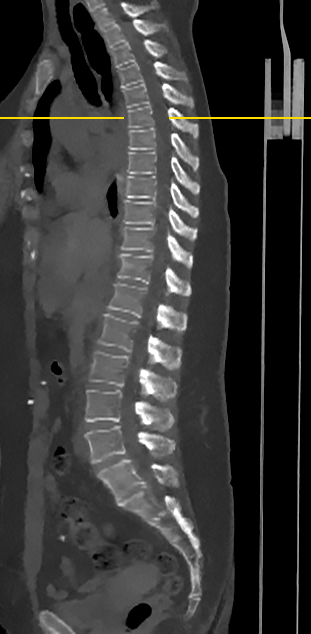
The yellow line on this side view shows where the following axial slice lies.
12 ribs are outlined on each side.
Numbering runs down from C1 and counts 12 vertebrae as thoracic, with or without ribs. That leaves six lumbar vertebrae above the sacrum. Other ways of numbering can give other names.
Level: T6.
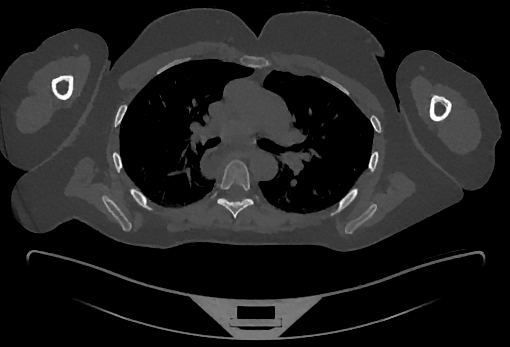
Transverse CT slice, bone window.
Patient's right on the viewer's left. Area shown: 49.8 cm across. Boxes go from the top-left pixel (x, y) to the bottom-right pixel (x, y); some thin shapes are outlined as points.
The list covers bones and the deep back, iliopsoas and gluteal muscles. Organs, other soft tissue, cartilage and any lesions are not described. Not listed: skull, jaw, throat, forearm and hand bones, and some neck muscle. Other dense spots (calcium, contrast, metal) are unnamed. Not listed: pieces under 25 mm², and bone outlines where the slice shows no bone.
[{"structure": "T6 vertebra", "location": "(219, 161) to (249, 191) and (216, 199) to (252, 218)"}, {"structure": "left 3rd rib", "location": "(320, 76) to (348, 93)"}, {"structure": "left 4th rib", "location": "(369, 114) to (380, 132)"}, {"structure": "left 5th rib", "location": "(369, 150) to (377, 170)"}, {"structure": "left 6th rib", "location": "(332, 188) to (357, 215)"}, {"structure": "right 3rd rib", "location": "(158, 57) to (191, 73)"}, {"structure": "right 4th rib", "location": "(115, 103) to (126, 126)"}, {"structure": "right 5th rib", "location": "(112, 151) to (120, 172)"}, {"structure": "right 6th rib", "location": "(129, 188) to (152, 209)"}, {"structure": "sternum", "location": "(240, 56) to (268, 67)"}, {"structure": "left humerus", "location": "(430, 95) to (452, 121)"}, {"structure": "right humerus", "location": "(50, 73) to (72, 100)"}, {"structure": "left scapula", "location": "(345, 204) to (377, 232)"}, {"structure": "right scapula", "location": "outline (103, 196) (111, 199) (122, 211) (131, 225) (128, 230) (123, 229) (104, 206)"}, {"structure": "left deep back muscles", "location": "(240, 208) to (276, 229)"}, {"structure": "right deep back muscles", "location": "(197, 205) to (230, 226)"}]